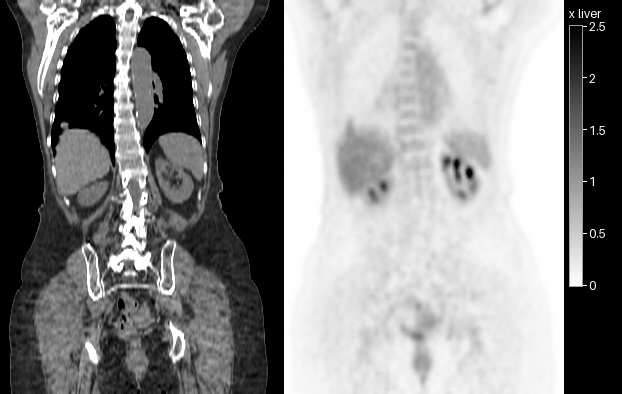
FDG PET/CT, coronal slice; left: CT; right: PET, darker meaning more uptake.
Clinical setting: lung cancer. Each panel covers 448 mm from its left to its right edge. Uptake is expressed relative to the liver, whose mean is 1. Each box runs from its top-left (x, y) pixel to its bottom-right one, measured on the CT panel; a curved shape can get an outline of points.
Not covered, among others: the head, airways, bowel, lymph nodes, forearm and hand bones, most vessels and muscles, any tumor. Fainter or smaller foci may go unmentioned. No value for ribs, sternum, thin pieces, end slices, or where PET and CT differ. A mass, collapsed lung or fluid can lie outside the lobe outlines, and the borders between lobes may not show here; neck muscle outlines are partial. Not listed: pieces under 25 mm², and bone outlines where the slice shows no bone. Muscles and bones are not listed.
The plane lies in the back part of the trunk.
Anatomy and uptake:
- Left kidney: (155, 156) to (193, 202); about 1.1 x liver
- Right kidney: (78, 181) to (107, 205); about 1.2 x liver
- Liver: (55, 131) to (109, 193); mean uptake on this slice 1.0 times the whole liver's mean
- Lower lobe of the left lung: (144, 78) to (200, 149); about 0.3 x liver
- Lower lobe of the right lung: (52, 63) to (114, 162); about 0.3 x liver
- Upper lobe of the left lung: (139, 16) to (191, 96); about 0.2 x liver
- Upper lobe of the right lung: (59, 16) to (116, 93); about 0.2 x liver
- Spleen: (159, 131) to (203, 180); about 0.8 x liver
- Aorta: (132, 47) to (153, 130); about 0.8 x liver
- Pulmonary artery: (155, 78) to (161, 90)
Increased uptake in or close to the left kidney lies at (162, 159) to (163, 162), (170, 159) to (174, 168) and (183, 169) to (187, 177); brightest of these: peak above the display maximum of 2.5 x liver.